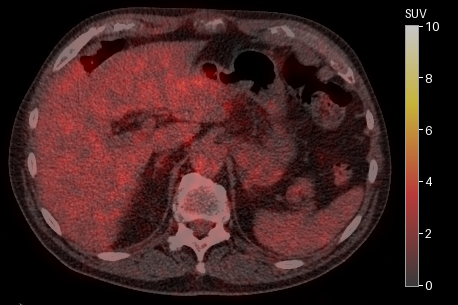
[18F]FDG PET/CT, transverse slice; fused image.
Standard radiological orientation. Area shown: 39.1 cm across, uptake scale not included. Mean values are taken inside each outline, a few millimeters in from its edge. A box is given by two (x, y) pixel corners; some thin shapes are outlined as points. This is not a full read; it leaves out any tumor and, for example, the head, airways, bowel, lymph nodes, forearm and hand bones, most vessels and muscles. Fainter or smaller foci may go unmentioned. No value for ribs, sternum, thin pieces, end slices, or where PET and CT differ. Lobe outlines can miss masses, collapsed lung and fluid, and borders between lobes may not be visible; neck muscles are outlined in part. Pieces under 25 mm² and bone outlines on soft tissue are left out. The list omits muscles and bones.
The slice passes through the abdomen.
[{"structure": "right adrenal gland", "location": "(154, 153)-(168, 168)"}, {"structure": "liver", "location": "(35, 41)-(225, 248)", "uptake": "SUVmean 2.2"}, {"structure": "pancreas", "location": "(294, 178)-(314, 197) and (303, 199)-(314, 209)", "uptake": "SUVmean 1.6"}, {"structure": "spleen", "location": "(254, 187)-(364, 255)", "uptake": "SUVmean 1.7"}, {"structure": "stomach", "location": "(197, 48)-(285, 118) and (225, 125)-(296, 184)", "uptake": "SUVmean 0.9"}, {"structure": "aorta", "location": "(189, 144)-(222, 174)", "uptake": "SUVmean 2.3"}, {"structure": "inferior vena cava", "location": "(152, 133)-(179, 151)", "uptake": "SUVmean 2.1"}, {"structure": "portal and splenic vein", "location": "(140, 118)-(154, 134) and (288, 187)-(301, 203) and (117, 132)-(137, 140)"}]